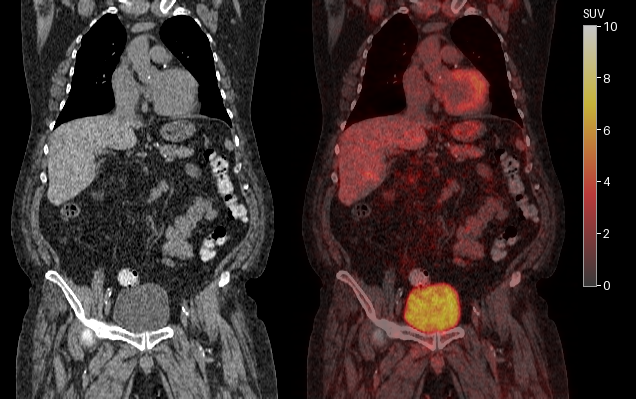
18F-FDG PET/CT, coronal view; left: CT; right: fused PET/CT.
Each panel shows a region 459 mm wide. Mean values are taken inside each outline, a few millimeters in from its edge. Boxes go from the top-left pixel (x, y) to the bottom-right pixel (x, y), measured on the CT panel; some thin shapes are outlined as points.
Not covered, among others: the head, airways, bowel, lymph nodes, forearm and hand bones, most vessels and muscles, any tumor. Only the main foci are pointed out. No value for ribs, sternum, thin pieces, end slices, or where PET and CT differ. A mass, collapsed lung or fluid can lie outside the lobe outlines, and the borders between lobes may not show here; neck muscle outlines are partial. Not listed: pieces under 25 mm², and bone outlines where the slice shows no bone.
The plane lies in the middle of the trunk.
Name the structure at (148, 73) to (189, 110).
Left ventricle, SUVmean about 2.5, similar to the liver.
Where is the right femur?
At (81, 328) to (92, 342).
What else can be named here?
Left lower lobe: outline (205, 114) (227, 114) (229, 118) (229, 123) (231, 125) (224, 121) (223, 119) (219, 119) (218, 117) (211, 117) (210, 115)
Right thyroid lobe: (142, 4) to (146, 10)
Left atrium: (148, 86) to (156, 100)
Left iliopsoas: (191, 277) to (220, 338); SUVmean about 0.8
Right lower lobe: (54, 96) to (112, 126); SUVmean about 0.4, well below the liver
Right atrium: (112, 67) to (140, 108); SUVmean about 1.5, below the liver
Right iliac vein: (104, 302) to (109, 314)
Left external iliac or femoral artery: (182, 303) to (188, 314)
Urinary bladder: (114, 288) to (167, 331); peak SUV 7.5 in this picture
Right iliopsoas: (65, 279) to (101, 317) and (68, 337) to (83, 359); SUVmean about 0.7
Right upper lobe: (75, 15) to (125, 66); SUVmean about 0.4, well below the liver
Left upper lobe: (160, 15) to (226, 113); SUVmean about 0.4, well below the liver
Right ribs: (102, 7) to (116, 14) and (90, 21) to (95, 25) and (77, 36) to (81, 42) and (72, 51) to (76, 57) and (69, 67) to (73, 76) and (66, 84) to (69, 93) and (60, 101) to (64, 110) and (49, 122) to (54, 128) and (44, 144) to (47, 153) and (40, 172) to (45, 181)
Right kidney: (91, 193) to (96, 194)
Left ilium: (218, 272) to (229, 286); SUVmean about 1.5
Aorta: (127, 36) to (156, 80); SUVmean about 1.6, below the liver
Right gluteus minimus: (51, 285) to (65, 310); SUVmean about 0.6
Left clavicle: (160, 0) to (174, 12); SUVmean about 1.3
Right clavicle: (119, 0) to (125, 3)
Inferior vena cava: (115, 103) to (134, 123); SUVmean about 1.4, below the liver
Liver: (47, 116) to (142, 205); SUVmean about 2.2
Myocardium: outline (165, 67) (184, 67) (192, 73) (198, 82) (195, 104) (192, 110) (187, 113) (169, 117) (168, 115) (160, 115) (152, 108) (154, 103) (164, 111) (181, 109) (189, 93) (190, 86) (185, 75) (179, 72) (161, 74) (159, 71); SUVmean about 2.4, similar to the liver
Left pubic bone: (146, 326) to (172, 349); SUVmean about 1.6
Right ilium, acetabulum and pubic bone: outline (49, 270) (54, 270) (62, 277) (62, 280) (76, 296) (85, 318) (95, 318) (108, 326) (118, 326) (127, 332) (142, 333) (143, 349) (138, 349) (120, 338) (100, 338) (97, 336) (95, 331) (82, 323) (76, 316) (62, 288) (44, 276) (44, 273); SUVmean about 1.3
Spleen: (224, 139) to (232, 149)
Pancreas: (159, 144) to (193, 158); SUVmean about 2.2, similar to the liver
Stomach: (159, 120) to (194, 141); SUVmean about 2.4, similar to the liver
Pulmonary artery: (149, 47) to (168, 63); SUVmean about 1.6, below the liver
Left external iliac or femoral vein: (180, 311) to (186, 327)
Left ribs: (173, 7) to (188, 14) and (195, 19) to (199, 25) and (206, 34) to (210, 40) and (213, 52) to (217, 61) and (216, 71) to (219, 80) and (220, 90) to (224, 98) and (227, 109) to (231, 119) and (235, 135) to (237, 145) and (234, 163) to (240, 171) and (244, 184) to (246, 188)
Right middle lobe: (66, 66) to (114, 102); SUVmean about 0.5, well below the liver
Portal and splenic vein: (94, 148) to (107, 153) and (165, 155) to (173, 160)
Right iliac artery: (104, 288) to (111, 302)